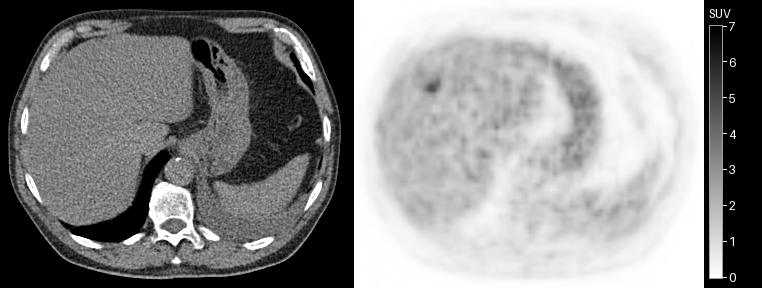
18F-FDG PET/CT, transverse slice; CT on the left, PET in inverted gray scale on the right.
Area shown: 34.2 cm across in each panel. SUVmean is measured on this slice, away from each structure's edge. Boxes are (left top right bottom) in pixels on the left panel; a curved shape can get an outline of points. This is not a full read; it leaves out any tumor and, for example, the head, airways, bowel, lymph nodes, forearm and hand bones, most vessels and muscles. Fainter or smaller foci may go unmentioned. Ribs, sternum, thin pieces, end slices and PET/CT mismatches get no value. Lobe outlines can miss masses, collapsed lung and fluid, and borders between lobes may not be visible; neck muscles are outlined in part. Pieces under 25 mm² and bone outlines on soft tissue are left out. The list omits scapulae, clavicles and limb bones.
Lower chest and upper abdomen.
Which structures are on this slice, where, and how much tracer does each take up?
Liver (28 30 194 228): mean SUV 1.9. Lower lobe of the right lung, outline 161,150 165,150 169,158 165,159 165,166 152,175 148,216 140,225 140,233 132,233 123,241 74,237 74,229 90,229 99,221 110,221 111,217 119,217 124,209 131,209 136,192 141,191 141,179 145,178 149,163 161,154, mean SUV 0.5. The upper lobe of the left lung is at (295 55 310 83). Spleen (215 155 310 224): mean SUV 1.6. Stomach with its contents (182 30 252 174): mean SUV 2.2. Aorta, (166 159 194 183), mean SUV 1.3. IVC: (136 142 148 154). Left paraspinal muscles (182 246 239 266): mean SUV 0.7. Right paraspinal muscles (111 246 169 266): mean SUV 0.7. The vertebrae (parts of two levels) are at (144 182 203 247) and (172 257 179 263), mean SUV 1.2. The right ribs are at (41 54 53 70) and (21 108 26 133) and (26 174 42 203) and (123 234 139 244) and (72 236 100 249). Left ribs at (298 50 314 79) and (323 117 330 141) and (305 184 320 210) and (202 229 219 240) and (244 237 271 249).